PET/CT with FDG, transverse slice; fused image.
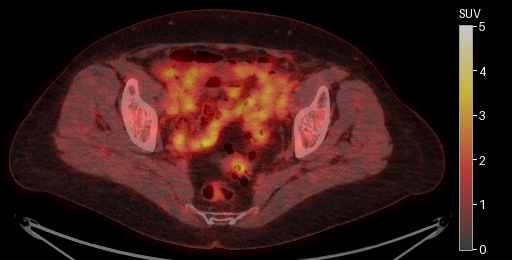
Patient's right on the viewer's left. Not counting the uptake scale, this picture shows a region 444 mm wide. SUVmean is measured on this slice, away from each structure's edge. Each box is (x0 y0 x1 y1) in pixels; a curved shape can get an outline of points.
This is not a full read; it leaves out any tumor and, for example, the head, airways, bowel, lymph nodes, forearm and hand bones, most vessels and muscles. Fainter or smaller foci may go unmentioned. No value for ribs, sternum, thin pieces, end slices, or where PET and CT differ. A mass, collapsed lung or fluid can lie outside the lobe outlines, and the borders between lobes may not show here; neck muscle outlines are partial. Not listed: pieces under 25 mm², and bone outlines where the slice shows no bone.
Pelvic level.
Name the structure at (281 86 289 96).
Left external iliac artery.
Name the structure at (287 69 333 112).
Left iliopsoas, SUVmean about 0.9.
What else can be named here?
Right iliopsoas: (121 64 166 111); SUVmean about 0.9
Left gluteus maximus: outline 380,155 383,155 383,162 375,173 312,194 276,219 263,220 260,217 282,189 303,175; SUVmean about 0.8
Right gluteus minimus: (97 77 130 143); SUVmean about 0.8
Right gluteus medius: (60 77 107 146); SUVmean about 0.9
Right ilium: (121 79 156 151); SUVmean about 1.4
Left gluteus minimus: outline 340,88 349,94 349,122 336,141 318,153 335,119 336,93; SUVmean about 0.8
Sacrum: outline 186,205 203,213 241,214 251,208 256,208 256,211 241,216 233,223 215,220 209,224 200,214 187,209
Right gluteus maximus: outline 63,135 126,160 162,179 190,218 180,218 120,182 70,164 60,148; SUVmean about 0.8
Right external iliac artery: (168 84 176 96)
Left gluteus medius: (313 91 387 166); SUVmean about 0.9
Left external iliac vein: (275 96 286 118)
Left ilium: (294 86 329 157); SUVmean about 1.4
Right external iliac vein: (167 97 178 115)